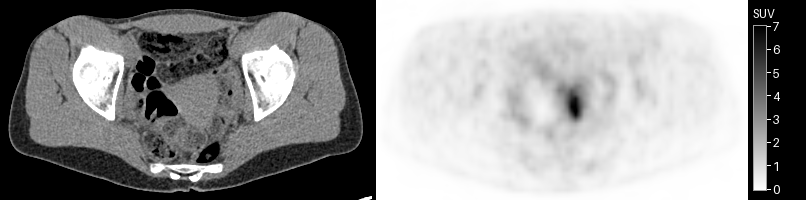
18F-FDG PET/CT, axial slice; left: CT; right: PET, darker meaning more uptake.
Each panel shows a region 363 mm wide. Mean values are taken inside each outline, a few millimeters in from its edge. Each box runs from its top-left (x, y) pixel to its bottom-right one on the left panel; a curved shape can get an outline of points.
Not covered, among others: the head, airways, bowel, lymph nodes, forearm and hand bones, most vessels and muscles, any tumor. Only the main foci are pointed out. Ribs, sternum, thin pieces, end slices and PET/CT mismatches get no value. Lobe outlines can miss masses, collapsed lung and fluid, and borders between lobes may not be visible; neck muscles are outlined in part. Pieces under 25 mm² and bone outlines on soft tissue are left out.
The slice passes through the pelvis.
| Structure | Location | Uptake |
|---|---|---|
| left external iliac or femoral artery | (235, 32) to (245, 40) | - |
| right external iliac or femoral artery | (121, 35) to (130, 43) | - |
| left external iliac or femoral vein | (229, 39) to (240, 58) | - |
| right external iliac or femoral vein | (126, 42) to (136, 58) | - |
| left gluteus maximus | outline (340, 96) (337, 128) (333, 134) (274, 146) (242, 165) (231, 165) (235, 150) (259, 138) (272, 126) (311, 115) | SUVmean 0.4 |
| right gluteus maximus | outline (29, 99) (49, 115) (93, 124) (125, 139) (145, 159) (148, 169) (138, 168) (119, 155) (91, 146) (41, 142) (30, 126) | SUVmean 0.4 |
| left gluteus medius | (294, 36) to (340, 117) | SUVmean 0.6 |
| right gluteus medius | (27, 46) to (68, 117) | SUVmean 0.6 |
| left gluteus minimus | (284, 39) to (311, 109) | SUVmean 0.5 |
| right gluteus minimus | outline (60, 46) (71, 83) (85, 106) (67, 98) (55, 77) (54, 59) | SUVmean 0.7 |
| left iliopsoas | (243, 16) to (293, 48) | SUVmean 0.9 |
| right iliopsoas | (69, 18) to (123, 52) | SUVmean 0.8 |
| left ilium and acetabulum | (241, 46) to (294, 120) | SUVmean 1.0 |
| right ilium and acetabulum | (74, 46) to (123, 120) | SUVmean 0.9 |
| sacrum | (151, 164) to (222, 180) | - |
There is increased uptake outside the named organs at (190, 89) to (205, 119) (peak above SUV 7, the top of the scale).